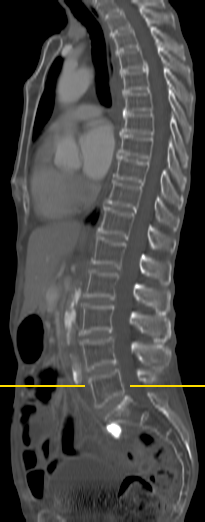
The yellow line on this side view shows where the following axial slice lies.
Level: L5.
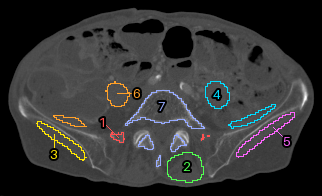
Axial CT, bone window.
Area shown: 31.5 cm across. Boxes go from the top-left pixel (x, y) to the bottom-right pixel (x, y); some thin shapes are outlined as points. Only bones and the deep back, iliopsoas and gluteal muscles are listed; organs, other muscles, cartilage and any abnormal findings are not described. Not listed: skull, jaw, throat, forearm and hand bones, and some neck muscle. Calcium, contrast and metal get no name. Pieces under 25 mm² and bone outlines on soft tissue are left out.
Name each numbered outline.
1: sacrum
2: left deep back muscles
3: right gluteus medius
4: left psoas and iliacus
5: left gluteus medius
6: right psoas and iliacus
7: L5 vertebra
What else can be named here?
Left ilium: outline (299, 77) (307, 86) (303, 106) (270, 120) (245, 137) (233, 150) (229, 162) (212, 177) (208, 176) (205, 163) (216, 151) (219, 138) (231, 130) (255, 124) (270, 114) (287, 97) (291, 81)
Right ilium: outline (22, 95) (53, 120) (100, 137) (106, 156) (112, 161) (110, 173) (105, 174) (91, 166) (87, 152) (60, 129) (36, 117) (22, 116) (17, 108) (17, 100)
Right deep back muscles: (116, 147) to (153, 182)